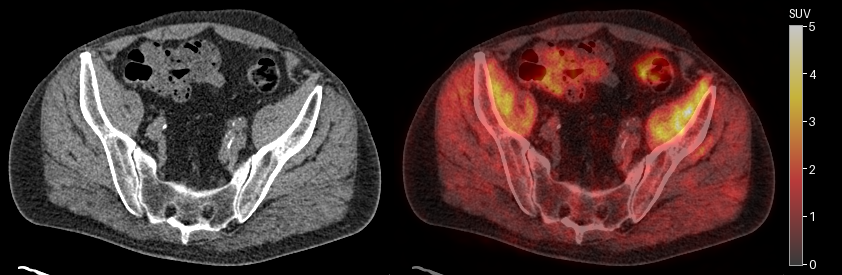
FDG PET/CT, axial view; CT on the left, PET fused with CT on the right.
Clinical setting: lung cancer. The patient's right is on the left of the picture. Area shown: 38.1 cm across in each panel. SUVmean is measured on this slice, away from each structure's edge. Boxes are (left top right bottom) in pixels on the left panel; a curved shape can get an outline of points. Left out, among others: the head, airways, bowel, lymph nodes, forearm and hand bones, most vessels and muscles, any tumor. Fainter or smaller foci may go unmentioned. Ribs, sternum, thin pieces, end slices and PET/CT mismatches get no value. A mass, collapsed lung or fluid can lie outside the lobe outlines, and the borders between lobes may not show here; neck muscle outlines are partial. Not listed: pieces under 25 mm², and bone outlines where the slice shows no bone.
Pelvis.
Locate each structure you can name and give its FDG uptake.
Left iliac artery at (233 117 247 128). Right iliac artery: (154 117 165 127). Left iliac vein at (231 132 247 150). The right iliac vein is at (146 123 159 137). The left deep back muscles are at (199 234 215 242). The right deep back muscles are at (149 223 179 241), SUVmean about 1.0. The left gluteus maximus is at (236 185 349 244), SUVmean about 1.1. The right gluteus maximus is at outline 45,158 116,200 138,231 120,230 98,217 57,201 43,176, SUVmean about 0.9. Left gluteus medius, outline 342,108 349,114 355,145 352,164 347,171 327,184 303,185 276,193 274,189 282,178 328,144 334,120, SUVmean about 1.0. Right gluteus medius (42 81 108 180): SUVmean about 1.3. Left gluteus minimus outline 326,97 336,98 341,103 341,110 333,118 327,136 315,153 298,164 289,165 289,158 316,131: SUVmean about 1.4. The right gluteus minimus is at outline 72,66 76,66 78,104 98,138 99,148 86,142 66,107 63,77, SUVmean about 1.7. Left iliopsoas (251 78 315 144): SUVmean about 2.6 outside the foci. Right iliopsoas, (96 65 142 133), SUVmean about 2.3. Left ilium outline 318,85 322,87 322,101 311,138 283,163 256,210 241,222 238,219 238,197 249,176 252,157 289,129: SUVmean about 1.3. The right ilium is at outline 85,51 90,54 102,109 113,126 133,142 131,159 137,176 137,215 129,212 121,201 103,143 81,112 80,54, SUVmean about 1.3. The sacrum is at (134 150 249 242), SUVmean about 0.9.
There is a focus of increased uptake in the left iliopsoas (peak over SUV 5, where the scale ends), at (289 106 297 117). There is a focus of increased uptake in the left iliopsoas (peak SUV 4.5 in this picture), at (282 117 287 129).